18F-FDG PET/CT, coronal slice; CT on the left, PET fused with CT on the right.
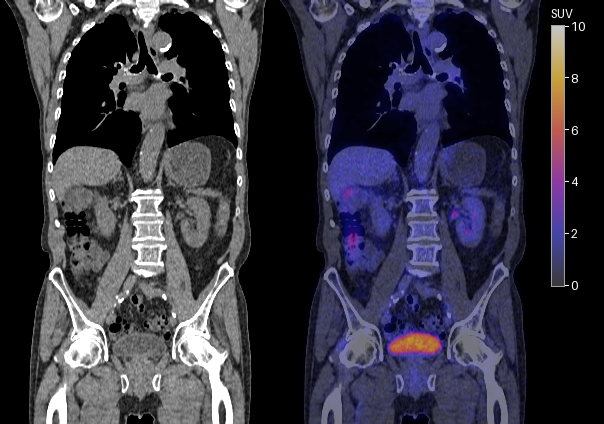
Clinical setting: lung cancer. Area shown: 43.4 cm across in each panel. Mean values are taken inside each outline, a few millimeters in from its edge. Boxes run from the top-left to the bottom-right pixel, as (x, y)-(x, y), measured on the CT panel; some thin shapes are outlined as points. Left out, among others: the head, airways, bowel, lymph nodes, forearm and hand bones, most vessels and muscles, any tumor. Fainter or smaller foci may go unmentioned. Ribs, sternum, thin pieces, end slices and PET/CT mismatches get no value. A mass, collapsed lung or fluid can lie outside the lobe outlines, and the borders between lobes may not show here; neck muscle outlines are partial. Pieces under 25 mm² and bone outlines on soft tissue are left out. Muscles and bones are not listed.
The plane lies in the middle of the trunk.
Anatomy and uptake:
- Left adrenal gland: (167, 178)-(174, 185)
- Right adrenal gland: (112, 171)-(123, 181)
- Urinary bladder: (112, 332)-(164, 355); peak SUV 7.9 in this picture
- Left kidney: (180, 197)-(210, 247); SUVmean about 1.9
- Right kidney: (95, 197)-(115, 235); SUVmean about 1.7
- Liver: (52, 146)-(120, 200); SUVmean about 1.8
- Left lower lobe: (167, 69)-(236, 145); SUVmean about 0.3
- Right lower lobe: (52, 83)-(141, 164); SUVmean about 0.4
- Right middle lobe: (63, 71)-(111, 91); SUVmean about 0.2
- Left upper lobe: (159, 11)-(226, 78) and (172, 84)-(182, 91); SUVmean about 0.3
- Right upper lobe: (67, 15)-(136, 78); SUVmean about 0.3
- Pancreas: (195, 189)-(218, 196); SUVmean about 0.9
- Stomach: (164, 141)-(210, 187); SUVmean about 0.8
- Left atrium: (131, 88)-(162, 117); SUVmean about 1.3
- Aorta: (139, 122)-(164, 179) and (153, 32)-(171, 48); SUVmean about 1.5
- Left iliac artery: (154, 289)-(167, 299) and (172, 306)-(175, 316)
- Right iliac artery: (112, 291)-(127, 305)
- Left iliac vein: (140, 281)-(155, 297) and (168, 315)-(175, 325); SUVmean about 1.2
- Right common iliac vein: (123, 276)-(135, 290); SUVmean about 1.3
- Right iliac vein: (106, 311)-(113, 324)
- Pulmonary artery: (159, 64)-(185, 76) and (119, 77)-(141, 83); SUVmean about 1.7